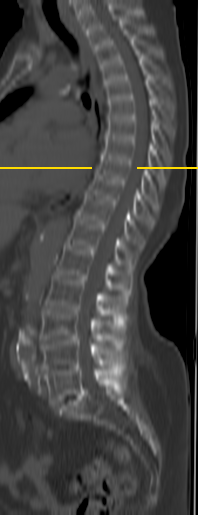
Sagittal CT along the spine; the yellow line, broken over the vertebra, marks the level of the next picture.
The line crosses the T9 vertebral body.
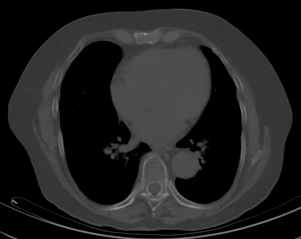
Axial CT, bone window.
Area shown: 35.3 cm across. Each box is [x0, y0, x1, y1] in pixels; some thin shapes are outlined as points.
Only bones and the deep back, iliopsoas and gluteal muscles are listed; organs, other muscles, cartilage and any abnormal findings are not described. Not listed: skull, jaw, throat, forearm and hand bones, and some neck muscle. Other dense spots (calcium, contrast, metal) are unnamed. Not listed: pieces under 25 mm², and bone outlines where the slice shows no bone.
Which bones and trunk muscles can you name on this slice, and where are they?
The part of T8 is at [147, 197, 163, 209]. T9 vertebra at [139, 155, 167, 196]. Left 5th rib at [216, 51, 228, 64]. The left 6th rib is at [233, 76, 242, 91]. The left 7th rib is at [240, 103, 246, 122]. The left 8th rib is at [240, 136, 244, 169]. The left 9th rib is at outline 170,182 180,196 192,203 206,207 192,207 178,202 169,189. Right 6th rib: [54, 73, 61, 87]. Right 7th rib: [52, 99, 57, 117]. The right 8th rib is at [58, 133, 64, 157]. Right 9th rib at [106, 186, 139, 209]. Sternum: [134, 33, 156, 43]. The left deep back muscles are at [159, 202, 193, 217]. Right deep back muscles at [120, 202, 148, 216].